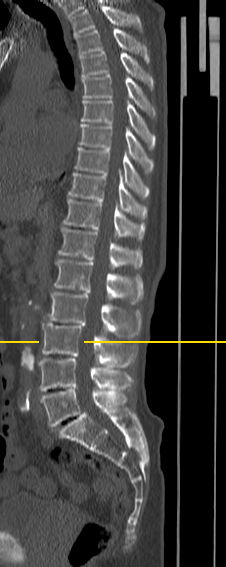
The yellow line on this side view shows where the following axial slice lies.
Level: L3.
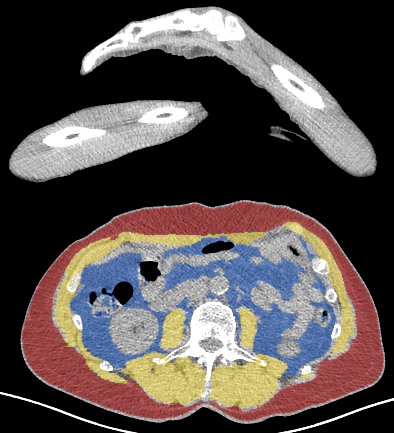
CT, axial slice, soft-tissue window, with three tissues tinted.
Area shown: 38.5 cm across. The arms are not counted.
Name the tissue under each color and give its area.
Blue: visceral fat, 117 cm²
Yellow: skeletal muscle, 116 cm²
Red: subcutaneous fat, 179 cm²